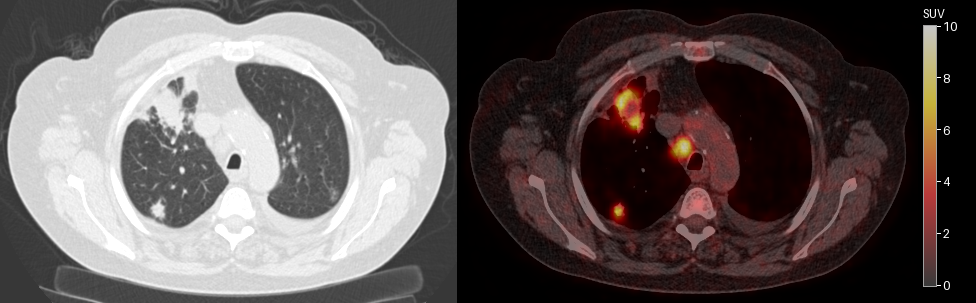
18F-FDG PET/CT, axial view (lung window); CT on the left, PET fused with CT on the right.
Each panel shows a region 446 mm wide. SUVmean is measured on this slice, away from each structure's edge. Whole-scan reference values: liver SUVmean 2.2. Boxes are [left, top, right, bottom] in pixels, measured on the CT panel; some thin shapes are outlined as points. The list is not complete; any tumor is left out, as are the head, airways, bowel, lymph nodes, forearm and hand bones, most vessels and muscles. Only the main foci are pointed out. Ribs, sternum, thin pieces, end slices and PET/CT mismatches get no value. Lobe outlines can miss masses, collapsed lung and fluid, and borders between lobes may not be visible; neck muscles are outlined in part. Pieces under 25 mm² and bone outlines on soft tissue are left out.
Chest.
| Structure | Location | Uptake |
|---|---|---|
| lower lobe of the left lung | [285, 206, 320, 219] | - |
| upper lobe of the left lung | [235, 63, 348, 214] | mean SUV 0.4, well below the liver |
| upper lobe of the right lung | [121, 90, 228, 228] and [173, 78, 185, 87] | mean SUV 0.5, well below the liver |
| aorta | [223, 110, 277, 191] | mean SUV 1.5, below the liver |
| left paraspinal muscles | [238, 238, 279, 263] | mean SUV 0.8 |
| right paraspinal muscles | [183, 237, 228, 263] | mean SUV 0.8 |
| left scapula | outline 388,179 393,179 395,186 383,195 370,224 350,242 343,256 333,259 333,255 370,220 378,204 380,188 | - |
| right scapula | outline 70,175 82,181 86,204 93,216 131,250 132,257 106,246 105,236 87,212 80,192 69,184 | mean SUV 0.9 |
| sternum | [221, 42, 252, 61] | - |
| vertebrae (parts of two levels) | [220, 187, 253, 219] and [217, 224, 225, 229] and [215, 227, 253, 248] and [243, 227, 251, 231] | mean SUV 2.0 |
| right ribs | outline 167,61 173,71 158,77 142,93 131,111 120,121 117,131 118,121 129,101 150,76 166,65 and outline 112,169 129,208 133,210 136,219 148,232 141,231 124,212 115,192 | - |
| left ribs | outline 307,63 310,63 310,65 322,76 323,79 330,84 331,88 334,90 340,102 342,103 343,108 347,112 348,119 350,120 351,124 351,129 351,124 344,120 343,115 341,114 340,107 335,102 334,98 332,97 328,89 319,80 315,79 313,75 306,74 305,72 303,72 303,70 307,69 and outline 355,181 356,189 347,212 333,229 324,232 331,225 332,218 343,205 | - |
Focal uptake in the chest, near the midline, next to the upper lobe of the right lung and the aorta, at [208, 136, 233, 160]: SUV up to 9.6 here. Focal uptake in the chest, right of the midline, next to the upper lobe of the right lung, at [152, 85, 182, 132]: SUV up to 9.1 here. There is a focus of increased uptake in the right lung field, in or next to the upper lobe of the right lung (SUV up to 7.5 here), at [151, 204, 163, 221].